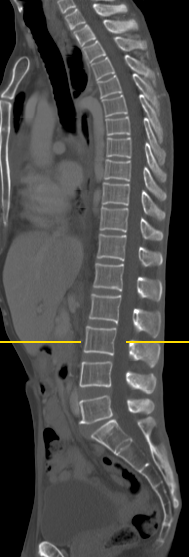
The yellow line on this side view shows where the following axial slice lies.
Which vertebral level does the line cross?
The line crosses the L3 vertebral body.
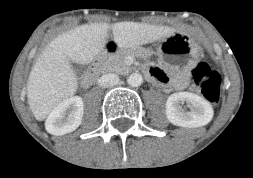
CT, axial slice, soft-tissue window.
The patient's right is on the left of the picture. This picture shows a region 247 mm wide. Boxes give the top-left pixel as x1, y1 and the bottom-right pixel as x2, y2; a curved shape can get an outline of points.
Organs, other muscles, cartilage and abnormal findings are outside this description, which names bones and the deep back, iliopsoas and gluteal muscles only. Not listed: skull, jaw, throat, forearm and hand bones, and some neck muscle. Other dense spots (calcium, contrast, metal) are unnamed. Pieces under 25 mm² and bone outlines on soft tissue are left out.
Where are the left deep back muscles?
At x1=129 y1=137 x2=190 y2=165.
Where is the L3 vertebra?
Outline 115,88 136,92 142,106 140,121 148,128 164,132 164,135 128,133 124,148 119,133 114,133 108,141 100,135 81,138 103,124 103,100.
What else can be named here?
Right psoas: x1=83 y1=91 x2=100 y2=127
Right deep back muscles: x1=60 y1=139 x2=120 y2=167
Left psoas: x1=143 y1=89 x2=167 y2=127